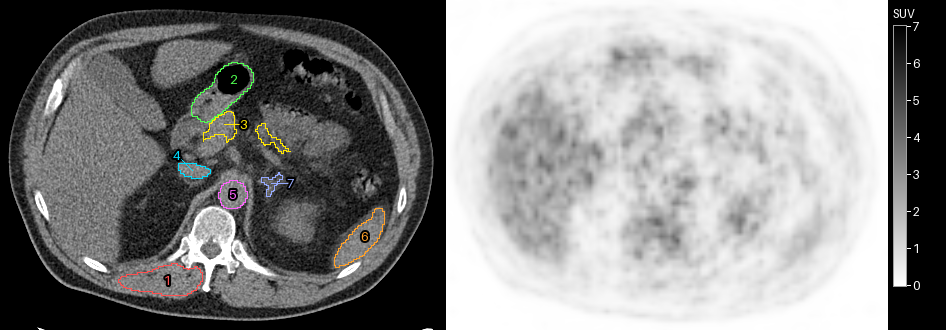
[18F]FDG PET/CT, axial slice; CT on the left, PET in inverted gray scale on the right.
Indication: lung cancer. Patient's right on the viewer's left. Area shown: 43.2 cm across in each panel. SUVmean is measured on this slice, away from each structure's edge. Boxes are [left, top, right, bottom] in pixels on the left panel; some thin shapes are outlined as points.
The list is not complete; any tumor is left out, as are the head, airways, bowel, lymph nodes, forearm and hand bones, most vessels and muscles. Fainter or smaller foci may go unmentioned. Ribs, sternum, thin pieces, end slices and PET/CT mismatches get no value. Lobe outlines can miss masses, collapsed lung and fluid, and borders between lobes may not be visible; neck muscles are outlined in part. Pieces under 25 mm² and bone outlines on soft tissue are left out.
The slice passes through the abdomen.
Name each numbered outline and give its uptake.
1: right deep back muscles, SUVmean 0.6
2: stomach, SUVmean 1.2, below the liver
3: pancreas, SUVmean 2.0, below the liver
4: inferior vena cava, SUVmean 1.8, below the liver
5: aorta, SUVmean 2.2, similar to the liver
6: spleen, SUVmean 1.7, below the liver
7: left adrenal gland
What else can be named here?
Right adrenal gland: [178, 174, 196, 185]
Gallbladder: [86, 54, 162, 128]; SUVmean 1.1, below the liver
Left kidney: [277, 200, 317, 241]; SUVmean 2.6, similar to the liver
Liver: [40, 72, 163, 261] and [152, 40, 230, 87]; SUVmean 2.4
Portal and splenic vein: [197, 135, 225, 156] and [254, 142, 279, 165]; SUVmean 1.8, below the liver
Left deep back muscles: [214, 269, 316, 305]; SUVmean 0.7
Vertebra: [181, 206, 237, 290]; SUVmean 2.7
Right ribs: [46, 80, 60, 110] and [35, 191, 46, 218] and [168, 238, 189, 261] and [84, 257, 105, 271]
Left ribs: [398, 188, 405, 211] and outline 235,243 240,244 245,254 253,262 274,275 266,275 247,267 233,253 232,248 and [338, 262, 359, 276]